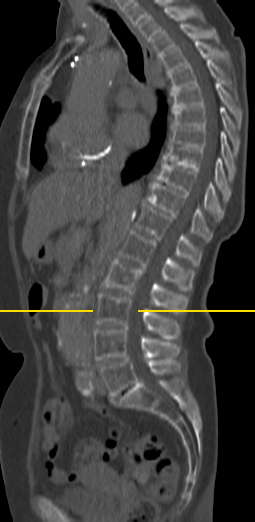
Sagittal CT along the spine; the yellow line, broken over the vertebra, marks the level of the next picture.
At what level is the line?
Level: L3.
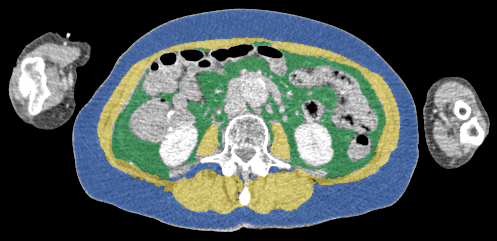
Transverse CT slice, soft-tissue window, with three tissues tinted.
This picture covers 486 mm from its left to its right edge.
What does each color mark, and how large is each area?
Blue: subcutaneous fat, 190 cm²
Green: visceral fat, 95 cm²
Yellow: skeletal muscle, 108 cm²